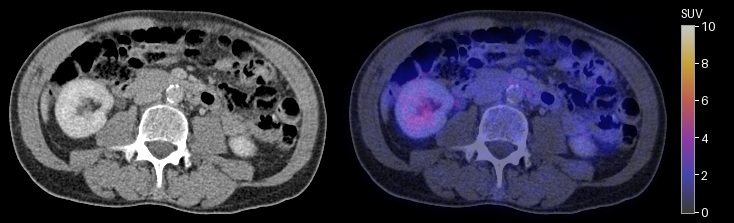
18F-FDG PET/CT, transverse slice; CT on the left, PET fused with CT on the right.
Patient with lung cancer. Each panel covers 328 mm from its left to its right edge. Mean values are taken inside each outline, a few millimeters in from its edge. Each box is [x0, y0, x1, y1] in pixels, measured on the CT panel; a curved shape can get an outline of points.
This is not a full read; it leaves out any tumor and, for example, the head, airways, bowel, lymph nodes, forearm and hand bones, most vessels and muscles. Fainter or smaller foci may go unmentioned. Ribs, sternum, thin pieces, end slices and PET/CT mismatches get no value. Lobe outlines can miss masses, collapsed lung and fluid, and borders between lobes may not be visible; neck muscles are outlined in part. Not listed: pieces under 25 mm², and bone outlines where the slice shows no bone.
Abdominal level.
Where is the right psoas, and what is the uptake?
At [98, 109, 135, 143]; SUVmean 0.8.
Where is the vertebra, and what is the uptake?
At [121, 106, 189, 186]; SUVmean 1.6.
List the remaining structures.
Left psoas: [193, 117, 224, 153]; SUVmean 0.7
Inferior vena cava: [135, 87, 160, 103]; SUVmean 1.7
Right deep back muscles: [87, 157, 154, 197]; SUVmean 0.7
Right kidney: [55, 80, 112, 137]; SUVmean 2.6
Left kidney: [230, 137, 254, 156]
Aorta: [165, 84, 183, 102]; SUVmean 1.6
Liver: [41, 97, 47, 119]
Left deep back muscles: [165, 161, 232, 203]; SUVmean 0.7